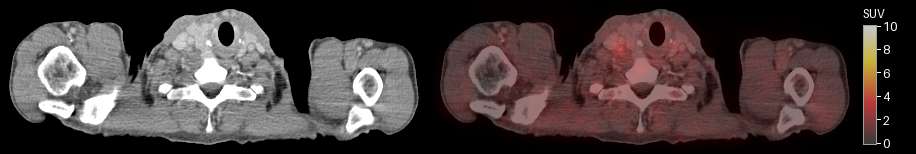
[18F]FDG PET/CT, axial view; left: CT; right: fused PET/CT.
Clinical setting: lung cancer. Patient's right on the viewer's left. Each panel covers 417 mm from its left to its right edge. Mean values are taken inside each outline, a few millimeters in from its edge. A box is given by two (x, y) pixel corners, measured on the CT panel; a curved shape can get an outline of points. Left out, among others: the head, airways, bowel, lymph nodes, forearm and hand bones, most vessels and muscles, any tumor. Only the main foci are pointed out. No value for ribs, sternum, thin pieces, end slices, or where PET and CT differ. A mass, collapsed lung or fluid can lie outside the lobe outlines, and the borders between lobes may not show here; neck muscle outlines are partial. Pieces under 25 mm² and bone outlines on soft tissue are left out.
Lower neck.
Structures:
Left thyroid lobe: (237, 32)-(250, 56)
Right thyroid lobe: (192, 26)-(209, 45)
Left deep back muscles (part): (218, 103)-(245, 128); SUVmean 1.2
Right deep back muscles (part): (173, 101)-(203, 128); SUVmean 1.2
Right clavicle: (81, 83)-(120, 123); SUVmean 0.9
Left humerus: (352, 68)-(382, 108); SUVmean 0.9
Right humerus: (38, 46)-(85, 97); SUVmean 0.6
Left scapula: (346, 106)-(373, 132); SUVmean 0.6
Right scapula: (40, 99)-(72, 118); SUVmean 0.6
Vertebrae (parts of two levels): (195, 61)-(226, 80) and (167, 84)-(255, 107) and (207, 118)-(212, 131); SUVmean 1.6
Right rib: (159, 83)-(171, 91)
Left rib: (251, 85)-(261, 92)
A focus of increased uptake lies in the lower neck, right of the midline, in front of the spine, at (185, 44)-(193, 52); peak SUV 3.0 in this picture.